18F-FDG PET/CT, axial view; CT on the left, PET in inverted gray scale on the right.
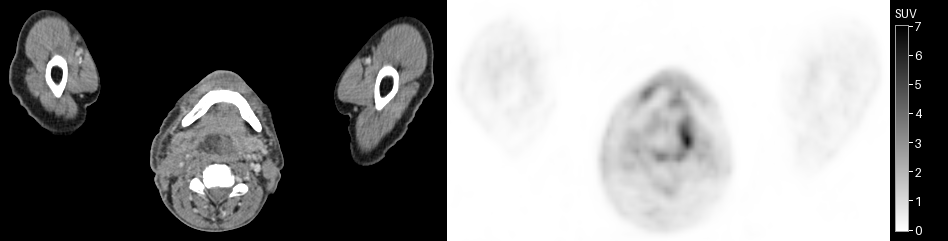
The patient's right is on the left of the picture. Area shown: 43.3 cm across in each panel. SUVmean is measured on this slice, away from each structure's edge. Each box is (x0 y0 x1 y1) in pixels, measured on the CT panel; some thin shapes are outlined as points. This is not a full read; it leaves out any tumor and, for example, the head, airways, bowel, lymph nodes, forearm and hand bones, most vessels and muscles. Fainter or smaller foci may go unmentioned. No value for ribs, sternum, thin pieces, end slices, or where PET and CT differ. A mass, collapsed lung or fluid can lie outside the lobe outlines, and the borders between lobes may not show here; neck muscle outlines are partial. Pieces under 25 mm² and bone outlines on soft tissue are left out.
Level of the middle cervical spine.
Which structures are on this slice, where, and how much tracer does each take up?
Anatomy and uptake:
Left humerus: (374 65 398 110); SUVmean 0.3
Right humerus: (46 54 67 97); SUVmean 0.6
Cervical vertebrae (parts of two levels): (209 165 229 185) and (190 168 214 188) and (229 175 232 185) and (235 183 245 187) and (229 186 246 196) and (193 188 203 193)
A focus of increased uptake lies at the level of the middle of the neck, left of the midline, in front of the spine, at (206 115 248 161); peak SUV 6.5 in this picture. Focal uptake at the level of the middle of the neck, over 4 cm in front of the spine, at (193 83 212 100): peak SUV 3.8 in this picture. A focus of increased uptake lies at the level of the middle of the neck, over 4 cm in front of the spine, at (223 90 235 106); peak SUV 3.3 in this picture.